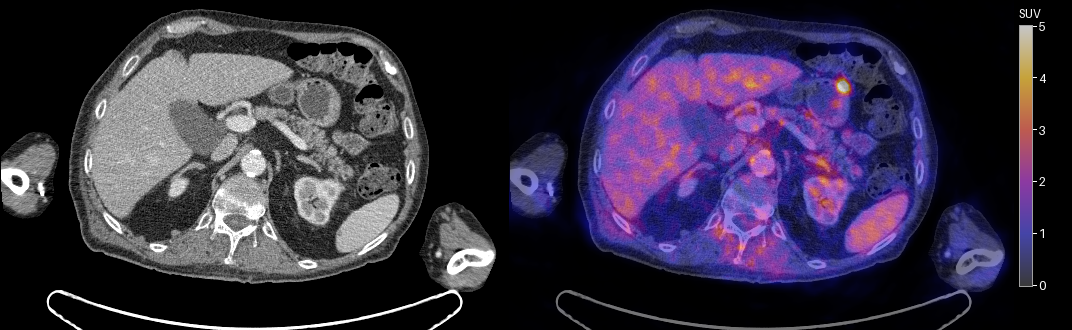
PET/CT with FDG, axial view; left: CT; right: fused PET/CT.
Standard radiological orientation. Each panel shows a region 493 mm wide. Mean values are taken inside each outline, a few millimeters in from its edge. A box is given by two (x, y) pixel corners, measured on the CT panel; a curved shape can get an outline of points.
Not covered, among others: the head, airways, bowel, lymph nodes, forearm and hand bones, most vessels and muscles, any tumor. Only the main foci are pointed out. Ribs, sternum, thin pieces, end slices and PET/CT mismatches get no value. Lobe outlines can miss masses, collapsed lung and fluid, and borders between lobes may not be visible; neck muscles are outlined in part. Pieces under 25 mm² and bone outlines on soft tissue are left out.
The slice passes through the abdomen.
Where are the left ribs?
At (405, 118)-(412, 137) and (406, 162)-(413, 182) and (264, 223)-(275, 237) and (360, 234)-(385, 252) and (299, 260)-(316, 267).
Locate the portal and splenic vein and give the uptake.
At (224, 115)-(256, 131) and outline (274, 120) (285, 123) (294, 134) (302, 138) (307, 143) (307, 150) (298, 148) (274, 124); SUVmean 1.7.
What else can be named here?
Right adrenal gland: (183, 163)-(205, 170)
Aorta: (240, 151)-(265, 176); SUVmean 2.0
Left humerus: (447, 249)-(493, 274); SUVmean 0.4
Right ribs: (123, 56)-(138, 74) and (96, 101)-(106, 117) and (84, 151)-(91, 170) and (197, 212)-(211, 228) and (104, 213)-(120, 231) and (151, 243)-(165, 251)
Right kidney: (167, 177)-(188, 196)
Right deep back muscles: (166, 232)-(227, 261); SUVmean 1.2
Liver: (92, 51)-(293, 217); SUVmean 2.0
Left deep back muscles: (237, 240)-(294, 271); SUVmean 1.7
Left kidney: (294, 177)-(342, 224); SUVmean 1.9
Left adrenal gland: (297, 155)-(316, 165)
Stomach: (269, 78)-(340, 127); SUVmean 1.4; within 1 cm of its outline or inside it: peak above SUV 5, the top of the scale
Pancreas: outline (258, 106) (285, 109) (308, 120) (323, 132) (328, 144) (336, 148) (336, 156) (353, 169) (353, 174) (341, 177) (329, 170) (297, 128) (279, 116) (271, 121) (258, 119) (255, 116); SUVmean 1.4
Inferior vena cava: (211, 135)-(237, 161); SUVmean 1.7
Gallbladder: (172, 105)-(194, 125)
Vertebra: outline (220, 189) (238, 202) (263, 208) (263, 213) (254, 219) (240, 213) (224, 214) (220, 218) (234, 232) (254, 226) (251, 233) (237, 240) (231, 262) (224, 261) (231, 250) (229, 234) (223, 231) (212, 234) (214, 229) (211, 226) (215, 221) (212, 202)
Right humerus: (1, 168)-(28, 194); SUVmean 0.6
Spleen: (335, 194)-(399, 251); SUVmean 2.5